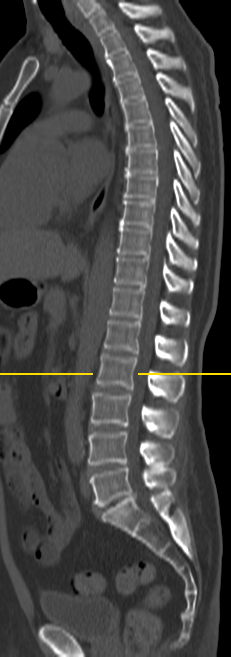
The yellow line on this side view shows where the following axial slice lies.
The line runs through the body of L2.
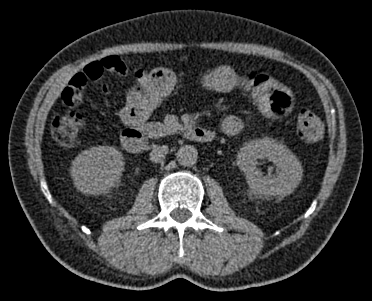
CT, axial slice, soft-tissue window.
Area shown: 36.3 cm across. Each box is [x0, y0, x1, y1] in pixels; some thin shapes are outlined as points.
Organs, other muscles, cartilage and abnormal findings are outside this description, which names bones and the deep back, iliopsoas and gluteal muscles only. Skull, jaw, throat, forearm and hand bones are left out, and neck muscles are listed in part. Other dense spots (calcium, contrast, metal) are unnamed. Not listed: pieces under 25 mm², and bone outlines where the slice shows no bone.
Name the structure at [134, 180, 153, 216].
Right psoas muscle.
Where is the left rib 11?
At [305, 200, 315, 216].
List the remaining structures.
Right paraspinal muscles: [100, 231, 176, 272]
Right rib 12: [82, 226, 89, 233]
L2: outline 174,173 187,173 200,180 203,186 200,213 223,230 212,227 196,229 187,225 181,236 181,256 181,239 175,225 167,229 164,225 137,229 161,213 159,186 165,177
Left paraspinal muscles: [187, 228, 258, 272]
Left psoas muscle: [205, 179, 230, 218]
Right rib 11: [40, 180, 50, 202]